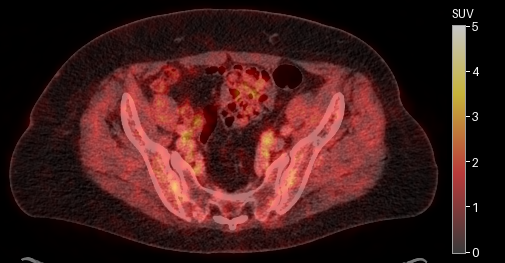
FDG PET/CT, axial view; fused image.
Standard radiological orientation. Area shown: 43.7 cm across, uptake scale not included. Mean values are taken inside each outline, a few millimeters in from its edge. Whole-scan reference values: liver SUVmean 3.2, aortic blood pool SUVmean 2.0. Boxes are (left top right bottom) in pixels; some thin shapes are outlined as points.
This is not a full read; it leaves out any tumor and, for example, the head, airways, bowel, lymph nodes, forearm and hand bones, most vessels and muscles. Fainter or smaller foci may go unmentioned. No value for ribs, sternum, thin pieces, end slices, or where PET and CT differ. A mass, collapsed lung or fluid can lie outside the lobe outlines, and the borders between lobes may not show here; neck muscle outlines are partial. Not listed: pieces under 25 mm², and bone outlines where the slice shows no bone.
Pelvis.
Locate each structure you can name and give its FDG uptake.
Structures:
Left iliac artery: (281 125 291 135)
Right iliac artery: (177 125 186 133)
Left iliac vein: (267 136 285 150)
Right iliac vein: (177 138 189 150)
Right deep back muscles: (203 219 219 226)
Left gluteus maximus: outline 367,170 376,170 377,177 362,194 299,220 289,220 293,211 310,196; SUVmean about 1.0
Right gluteus maximus: outline 90,173 103,174 142,191 165,208 171,220 158,220 110,194 90,178; SUVmean about 1.1
Left gluteus medius: outline 364,87 373,94 382,116 380,157 310,187 315,168 357,124 360,90; SUVmean about 1.3
Right gluteus medius: (81 93 151 189); SUVmean about 1.3
Left gluteus minimus: outline 354,90 359,91 356,121 339,140 327,144 346,115 347,94; SUVmean about 1.1
Right gluteus minimus: outline 110,88 117,90 120,124 135,153 121,146 110,129 104,106; SUVmean about 1.0
Left iliopsoas: (286 73 339 138); SUVmean about 1.5
Right iliopsoas: (126 79 177 143); SUVmean about 1.6
Left ilium: outline 335,93 343,96 342,120 316,154 297,200 283,214 278,214 280,181 287,166 286,158 292,148 317,127; SUVmean about 1.6
Right ilium: outline 124,93 131,96 146,135 168,151 169,167 179,178 180,203 186,220 173,214 163,203 143,154 124,130 121,120; SUVmean about 1.8
Sacrum: outline 281,156 286,159 286,164 277,182 279,200 276,207 269,211 265,220 258,220 253,214 255,205 251,200 246,201 240,208 246,220 237,223 234,229 213,220 213,216 220,214 220,208 214,203 206,205 208,214 203,220 193,217 195,205 183,201 183,184 172,164 173,159 180,158 191,167 201,187 226,195 239,195 256,190 263,183 267,168; SUVmean about 1.4